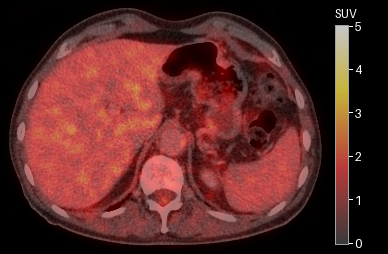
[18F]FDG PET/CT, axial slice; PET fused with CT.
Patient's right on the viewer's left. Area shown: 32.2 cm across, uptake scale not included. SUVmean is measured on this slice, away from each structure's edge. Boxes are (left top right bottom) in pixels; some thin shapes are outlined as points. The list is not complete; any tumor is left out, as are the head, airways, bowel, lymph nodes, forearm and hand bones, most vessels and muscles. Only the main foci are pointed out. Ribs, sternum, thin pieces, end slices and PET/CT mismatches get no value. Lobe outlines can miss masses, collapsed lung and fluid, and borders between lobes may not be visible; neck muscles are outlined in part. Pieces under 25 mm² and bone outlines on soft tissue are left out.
The slice passes through the abdomen.
Left adrenal at (198 141 202 151). The right adrenal is at (125 152 134 171). The left kidney is at (200 169 219 188). The liver is at (25 39 174 206), mean SUV 1.8. Spleen (225 127 299 211): mean SUV 1.6. The stomach with its contents is at (158 38 247 138), mean SUV 1.0. The aorta is at (158 129 185 154), mean SUV 1.3. The IVC is at (125 132 144 151), mean SUV 1.3. Portal or splenic vein at (100 89 119 115). The left paraspinal muscles are at (169 209 230 235), mean SUV 0.9. The right paraspinal muscles are at (100 210 159 234), mean SUV 0.8. Vertebra, (140 155 182 192) and outline 174,200 177,201 179,207 167,213 165,217 167,230 163,232 162,217 155,209 150,208 150,203 152,201 159,206 165,207, mean SUV 1.6. Right ribs at (58 44 65 57) and (29 81 37 97) and (18 123 24 138) and (25 164 33 183) and (52 206 67 215) and (102 209 122 217). The left ribs are at (271 50 279 65) and (295 90 302 106) and (303 130 310 148) and (299 167 307 186) and (269 203 284 214) and (211 212 234 220).